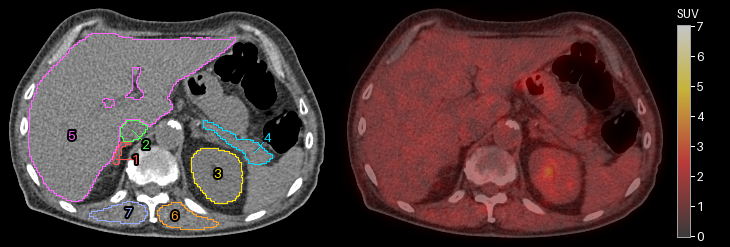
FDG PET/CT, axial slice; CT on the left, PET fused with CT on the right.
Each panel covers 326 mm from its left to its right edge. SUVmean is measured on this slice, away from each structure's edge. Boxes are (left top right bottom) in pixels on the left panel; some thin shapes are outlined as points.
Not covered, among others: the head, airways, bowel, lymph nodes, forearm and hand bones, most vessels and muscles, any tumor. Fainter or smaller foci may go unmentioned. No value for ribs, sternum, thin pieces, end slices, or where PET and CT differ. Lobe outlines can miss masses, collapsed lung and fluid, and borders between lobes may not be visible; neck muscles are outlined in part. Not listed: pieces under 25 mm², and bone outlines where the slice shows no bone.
Abdominal level.
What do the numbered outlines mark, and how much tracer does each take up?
1: right adrenal gland
2: inferior vena cava, SUVmean 1.3
3: left kidney, SUVmean 1.9
4: pancreas, SUVmean 1.1
5: liver, SUVmean 1.4
6: left deep back muscles, SUVmean 1.4
7: right deep back muscles, SUVmean 1.5
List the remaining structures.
Left adrenal gland: (191 125 212 141)
Spleen: (243 148 302 212); SUVmean 1.5
Stomach: (183 71 247 135); SUVmean 1.4
Aorta: (156 122 181 147); SUVmean 1.4
Vertebra: (126 162 176 184) and (137 194 165 221)
Right ribs: (25 84 34 98) and (20 117 27 133) and (26 165 38 184) and (111 191 125 202) and (60 201 75 210)
Left ribs: (299 99 307 113) and (306 133 312 147) and (288 177 301 195) and (185 198 205 212) and (246 211 266 220)